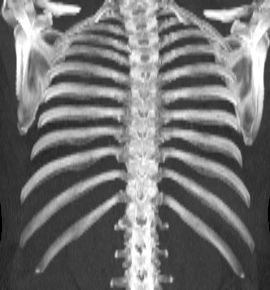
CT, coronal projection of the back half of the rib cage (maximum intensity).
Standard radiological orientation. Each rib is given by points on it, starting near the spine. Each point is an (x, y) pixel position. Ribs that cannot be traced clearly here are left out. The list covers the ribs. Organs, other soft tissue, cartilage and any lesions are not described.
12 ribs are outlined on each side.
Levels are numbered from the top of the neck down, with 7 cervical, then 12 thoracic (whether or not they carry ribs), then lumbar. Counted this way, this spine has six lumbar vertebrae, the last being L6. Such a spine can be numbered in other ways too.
Right 1st rib: (108, 4)
Right 2nd rib: (110, 15) (88, 18)
Right 3rd rib: (112, 28) (91, 28)
Right 4th rib: (114, 43) (93, 39) (73, 37)
Right 5th rib: (115, 55) (94, 51) (73, 50)
Right 6th rib: (116, 75) (95, 70) (74, 68)
Right 7th rib: (115, 93) (94, 90) (74, 89)
Right 8th rib: (114, 112) (93, 113) (72, 112)
Right 9th rib: (113, 130) (92, 133) (71, 135)
Right 10th rib: (112, 150) (91, 157) (71, 162)
Right 11th rib: (113, 174) (92, 182) (71, 193)
Right 12th rib: (112, 200) (91, 217) (70, 233)
Left 1st rib: (166, 2)
Left 2nd rib: (166, 11)
Left 3rd rib: (169, 22) (213, 28)
Left 4th rib: (171, 37) (192, 31) (213, 37)
Left 5th rib: (173, 53) (194, 49)
Left 6th rib: (174, 73) (195, 70) (215, 70)
Left 7th rib: (173, 94) (194, 92) (215, 92)
Left 8th rib: (172, 115) (192, 115) (213, 117)
Left 9th rib: (171, 132) (192, 136) (212, 143)
Left 10th rib: (170, 151) (191, 160) (212, 168)
Left 11th rib: (171, 174) (192, 186) (212, 200)
Left 12th rib: (170, 201) (191, 218) (212, 236)